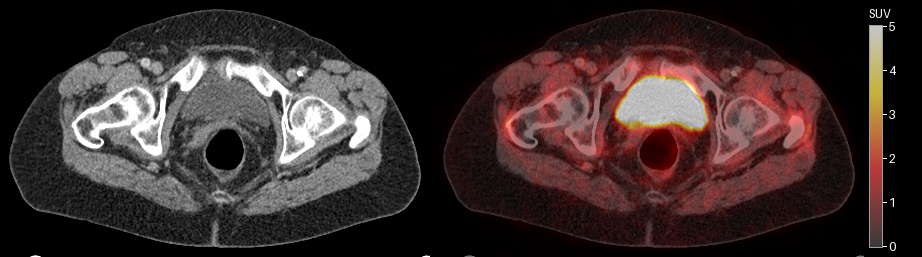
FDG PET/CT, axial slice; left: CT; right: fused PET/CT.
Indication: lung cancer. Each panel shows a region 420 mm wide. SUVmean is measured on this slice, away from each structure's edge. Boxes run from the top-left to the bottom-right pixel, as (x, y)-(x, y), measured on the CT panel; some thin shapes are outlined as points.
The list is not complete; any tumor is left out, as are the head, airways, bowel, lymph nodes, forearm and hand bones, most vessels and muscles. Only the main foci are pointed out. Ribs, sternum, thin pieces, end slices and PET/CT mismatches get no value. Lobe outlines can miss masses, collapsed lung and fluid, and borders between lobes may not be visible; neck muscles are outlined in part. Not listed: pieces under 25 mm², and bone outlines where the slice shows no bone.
The slice passes through the pelvis.
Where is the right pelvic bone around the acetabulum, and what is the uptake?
At (132, 84)-(166, 156); mean SUV 0.8.
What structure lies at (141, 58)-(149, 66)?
Right femoral artery.
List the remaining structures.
Bladder: (182, 74)-(269, 126); peak above the display maximum of SUV 5
Right iliopsoas muscle: (112, 64)-(140, 85); mean SUV 1.1
Left femoral vein: (286, 69)-(297, 82)
Right femoral vein: (150, 61)-(161, 72)
Left femur: (290, 96)-(369, 147); mean SUV 0.7
Right femur: (72, 86)-(154, 147); mean SUV 0.7
Right superior pubic ramus: (172, 57)-(208, 91); mean SUV 0.9
Right gluteus maximus: outline (72, 146) (84, 152) (111, 155) (169, 178) (194, 198) (194, 208) (189, 211) (169, 208) (132, 189) (87, 176) (67, 159) (67, 149); mean SUV 0.6
Left femoral artery: (298, 66)-(306, 76)
Left pelvic bone: outline (230, 61) (258, 64) (292, 93) (286, 112) (292, 125) (311, 137) (312, 146) (289, 162) (278, 162) (284, 146) (281, 93) (273, 91) (271, 96) (266, 96) (248, 80) (230, 77) (227, 74); mean SUV 0.8
Left iliopsoas muscle: (304, 70)-(335, 99); mean SUV 1.1
Left gluteus maximus: outline (369, 146) (377, 147) (378, 162) (362, 179) (269, 213) (249, 213) (244, 206) (256, 192) (275, 181) (306, 175) (336, 158); mean SUV 0.8